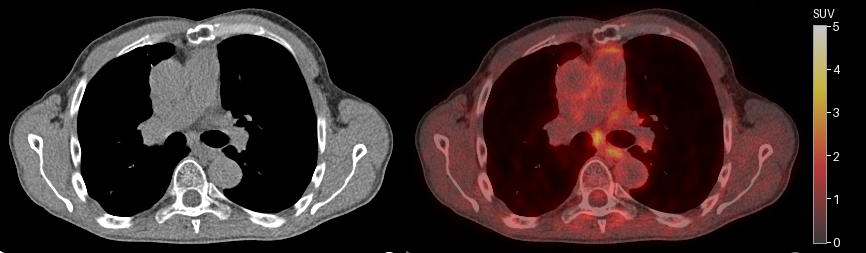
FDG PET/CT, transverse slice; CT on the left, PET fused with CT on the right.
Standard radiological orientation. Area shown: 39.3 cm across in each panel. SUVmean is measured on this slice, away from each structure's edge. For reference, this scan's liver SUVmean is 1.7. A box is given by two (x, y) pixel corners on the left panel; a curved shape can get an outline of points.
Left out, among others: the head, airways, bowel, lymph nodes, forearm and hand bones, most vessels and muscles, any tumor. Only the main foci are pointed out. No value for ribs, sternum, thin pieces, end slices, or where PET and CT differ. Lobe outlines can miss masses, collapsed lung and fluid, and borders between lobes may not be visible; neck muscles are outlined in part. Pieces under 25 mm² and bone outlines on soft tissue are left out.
The slice passes through the chest.
| Structure | Location | Uptake |
|---|---|---|
| left lower lobe | (225, 142)-(315, 212) | SUVmean 0.4, well below the liver |
| right lower lobe | (100, 147)-(189, 215) | SUVmean 0.5, well below the liver |
| right middle lobe | (85, 75)-(136, 132) | - |
| left upper lobe | (219, 35)-(316, 161) | SUVmean 0.3, well below the liver |
| right upper lobe | (77, 44)-(173, 202) | SUVmean 0.4, well below the liver |
| aorta | (151, 61)-(186, 95) and (210, 156)-(242, 188) | SUVmean 1.1, below the liver |
| pulmonary artery | (151, 55)-(219, 138) and (233, 129)-(247, 143) | SUVmean 1.1, below the liver |
| left deep back muscles | (200, 215)-(242, 234) | SUVmean 1.2 |
| right deep back muscles | (148, 216)-(190, 235) | SUVmean 1.2 |
| left scapula | outline (358, 144) (364, 145) (366, 151) (357, 160) (354, 170) (346, 184) (332, 198) (312, 212) (311, 209) (316, 203) (328, 199) (343, 185) (352, 171) (353, 149) | - |
| right scapula | outline (29, 134) (41, 138) (43, 173) (56, 191) (70, 202) (72, 207) (70, 210) (41, 173) (40, 158) (29, 143) | - |
| sternum | (188, 25)-(214, 42) | - |
| vertebrae (parts of two levels) | outline (188, 159) (201, 167) (207, 182) (206, 194) (213, 201) (229, 207) (229, 215) (220, 218) (210, 211) (196, 215) (174, 212) (157, 222) (157, 212) (176, 202) (174, 173) and (193, 219)-(198, 231) | SUVmean 1.1 |
| right ribs | (117, 37)-(150, 55) and (71, 81)-(84, 115) and (71, 138)-(81, 166) and (73, 175)-(87, 200) and (99, 215)-(130, 227) | - |
| left ribs | (268, 35)-(291, 51) and (317, 119)-(324, 150) and (313, 165)-(324, 185) and (210, 186)-(224, 199) and (296, 196)-(310, 214) and (245, 210)-(281, 226) | - |
There is a focus of increased uptake in the chest, left of the midline (peak SUV 3.0 in this picture), at (202, 149)-(213, 155).